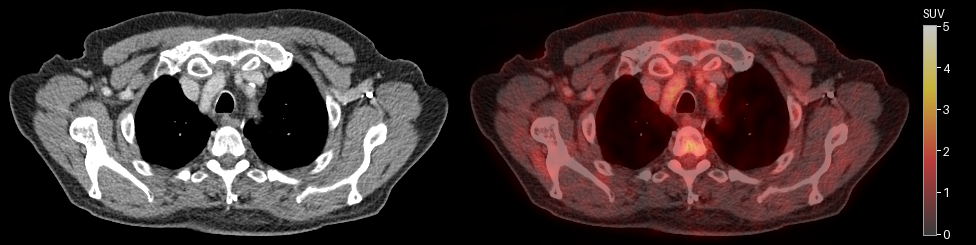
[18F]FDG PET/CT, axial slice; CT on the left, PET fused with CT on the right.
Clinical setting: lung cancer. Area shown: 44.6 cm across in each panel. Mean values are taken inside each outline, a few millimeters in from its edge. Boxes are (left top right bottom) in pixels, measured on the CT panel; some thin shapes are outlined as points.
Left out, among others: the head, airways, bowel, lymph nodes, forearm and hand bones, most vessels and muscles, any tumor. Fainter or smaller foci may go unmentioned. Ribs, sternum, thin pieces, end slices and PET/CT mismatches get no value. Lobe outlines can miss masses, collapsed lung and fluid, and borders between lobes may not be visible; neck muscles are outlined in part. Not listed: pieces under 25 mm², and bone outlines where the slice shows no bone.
Thoracic level.
Structures:
- Left upper lobe: (244 65 326 169); SUVmean about 0.4
- Right upper lobe: (135 76 214 168); SUVmean about 0.4
- Left deep back muscles: (235 176 268 201); SUVmean about 0.7
- Right deep back muscles: (187 175 223 200); SUVmean about 0.5
- Left clavicle: (243 56 260 70)
- Right clavicle: (187 56 211 76); SUVmean about 1.6
- Left scapula: outline 376,123 385,126 386,137 371,150 369,164 357,181 356,188 361,196 358,202 347,203 350,192 347,184 325,192 310,192 298,199 308,186 331,186 350,176 363,159 364,137; SUVmean about 0.9
- Right scapula: outline 83,116 96,121 98,133 111,158 135,177 148,195 126,177 104,166 97,172 100,198 90,195 91,180 85,167 87,149 71,136 69,130 73,120; SUVmean about 0.9
- Sternum: (195 34 256 64)
- Vertebrae (parts of two levels): (212 127 243 155) and (210 161 219 165) and (236 161 246 165) and outline 209,162 223,170 232,170 248,162 248,166 232,178 229,192 234,197 231,201 227,201 227,186 223,176 212,171 207,166 and (247 169 265 181) and (192 172 206 180); SUVmean about 2.0
- Right ribs: (153 47 180 78) and (121 115 134 141) and (133 161 151 175) and (178 170 190 179)
- Left ribs: (270 42 291 71) and (327 98 339 128) and (312 152 331 172) and (266 170 296 183)